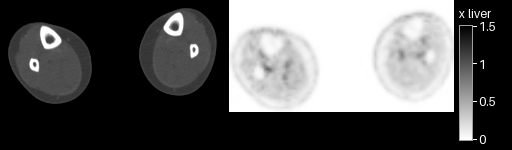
PET/CT with FDG, axial slice (bone window); left: CT; right: PET, darker meaning more uptake.
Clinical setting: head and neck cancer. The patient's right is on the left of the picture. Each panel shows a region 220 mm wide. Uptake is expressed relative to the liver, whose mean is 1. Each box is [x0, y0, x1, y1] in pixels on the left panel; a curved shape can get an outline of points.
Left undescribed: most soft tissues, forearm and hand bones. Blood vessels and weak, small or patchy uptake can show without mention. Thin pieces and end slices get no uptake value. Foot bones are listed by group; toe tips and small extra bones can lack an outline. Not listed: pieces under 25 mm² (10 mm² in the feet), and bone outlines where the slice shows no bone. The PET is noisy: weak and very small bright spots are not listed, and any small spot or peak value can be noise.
Lower legs.
[{"structure": "left fibula", "location": "[189, 43, 198, 58]"}, {"structure": "right fibula", "location": "[29, 57, 39, 72]"}, {"structure": "left tibia", "location": "[163, 11, 184, 37]", "uptake": "about 0.2 x liver"}, {"structure": "right tibia", "location": "[39, 25, 61, 50]", "uptake": "about 0.2 x liver"}]